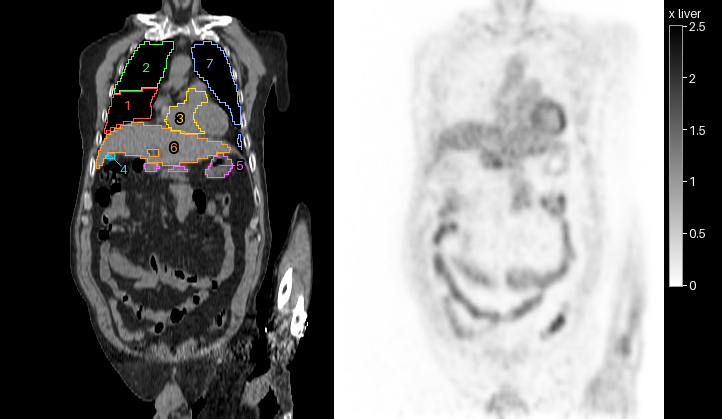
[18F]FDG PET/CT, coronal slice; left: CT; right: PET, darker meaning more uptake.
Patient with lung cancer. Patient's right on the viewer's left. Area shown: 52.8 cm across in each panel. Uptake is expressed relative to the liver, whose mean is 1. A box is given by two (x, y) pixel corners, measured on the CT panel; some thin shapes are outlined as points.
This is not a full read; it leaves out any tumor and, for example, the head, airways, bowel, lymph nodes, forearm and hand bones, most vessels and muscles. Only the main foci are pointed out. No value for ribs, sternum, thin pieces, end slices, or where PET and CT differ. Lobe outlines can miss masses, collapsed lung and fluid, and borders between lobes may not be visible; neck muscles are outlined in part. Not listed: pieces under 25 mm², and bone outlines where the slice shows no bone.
The plane lies in the front part of the trunk.
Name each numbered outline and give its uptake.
1: middle lobe of the right lung, about 0.2 x liver
2: upper lobe of the right lung, about 0.2 x liver
3: right ventricle, about 0.8 x liver
4: gallbladder
5: stomach with its contents, about 0.3 x liver
6: liver, mean uptake on this slice 0.9 times the whole liver's mean
7: upper lobe of the left lung, about 0.2 x liver
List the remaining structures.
Pancreas: (158, 172)-(187, 180)
Heart muscle: (194, 103)-(229, 133); about 1.2 x liver
Right atrium: (152, 84)-(168, 118); about 0.6 x liver
Left ventricle: (204, 109)-(225, 133); about 0.8 x liver
Aorta: (169, 56)-(190, 90); about 0.7 x liver
Pulmonary artery: (190, 81)-(204, 90)
Left clavicle: (192, 16)-(230, 33); about 0.3 x liver
Right clavicle: (139, 16)-(167, 30); about 0.3 x liver
Sternum: (161, 25)-(177, 40) and (183, 28)-(190, 33)
Right ribs: (144, 34)-(149, 37) and (131, 44)-(135, 52) and (120, 66)-(123, 74) and (109, 88)-(113, 96) and (102, 109)-(106, 121) and (96, 134)-(100, 143) and (90, 159)-(94, 174)
Left ribs: (210, 31)-(218, 40) and (224, 47)-(229, 55) and (232, 72)-(236, 80) and (238, 91)-(242, 102) and (241, 116)-(245, 127) and (244, 138)-(249, 146) and (249, 156)-(254, 171) and (254, 188)-(259, 199)